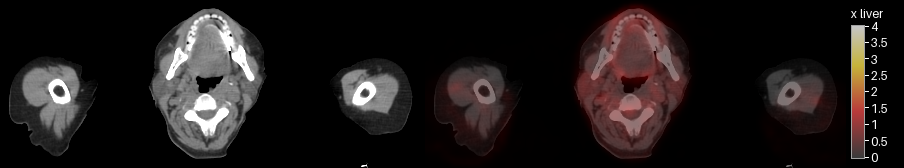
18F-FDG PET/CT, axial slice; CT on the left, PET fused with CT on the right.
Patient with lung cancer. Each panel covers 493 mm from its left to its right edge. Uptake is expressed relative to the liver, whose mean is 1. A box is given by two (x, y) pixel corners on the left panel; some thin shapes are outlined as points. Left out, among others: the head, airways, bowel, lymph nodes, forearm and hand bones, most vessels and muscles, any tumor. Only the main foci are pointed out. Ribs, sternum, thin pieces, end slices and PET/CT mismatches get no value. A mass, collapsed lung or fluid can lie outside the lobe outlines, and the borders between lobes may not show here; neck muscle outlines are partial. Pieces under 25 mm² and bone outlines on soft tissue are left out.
Level of the upper cervical spine.
[{"structure": "left humerus", "location": "(353, 82)-(375, 104)", "uptake": "mean uptake 0.1 times the liver's"}, {"structure": "right humerus", "location": "(49, 79)-(69, 103)", "uptake": "mean uptake 0.2 times the liver's"}, {"structure": "cervical vertebrae (parts of two levels)", "location": "(197, 94)-(214, 109) and (194, 103)-(198, 109) and outline (219, 111) (227, 112) (217, 122) (212, 134) (204, 134) (199, 123) (192, 120) (196, 116) (204, 121) (209, 121) and (185, 111)-(195, 120)"}]